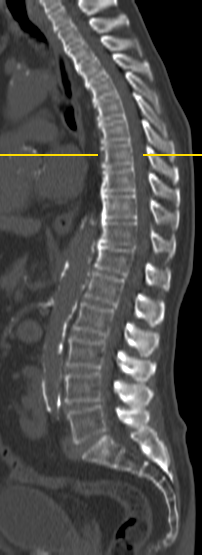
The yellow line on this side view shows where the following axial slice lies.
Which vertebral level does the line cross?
Level: T8.
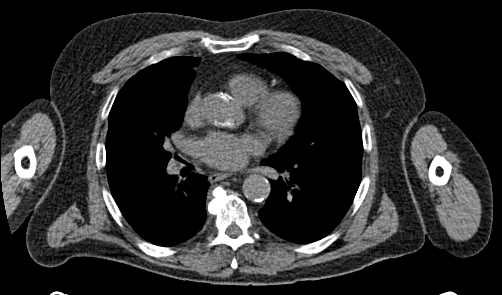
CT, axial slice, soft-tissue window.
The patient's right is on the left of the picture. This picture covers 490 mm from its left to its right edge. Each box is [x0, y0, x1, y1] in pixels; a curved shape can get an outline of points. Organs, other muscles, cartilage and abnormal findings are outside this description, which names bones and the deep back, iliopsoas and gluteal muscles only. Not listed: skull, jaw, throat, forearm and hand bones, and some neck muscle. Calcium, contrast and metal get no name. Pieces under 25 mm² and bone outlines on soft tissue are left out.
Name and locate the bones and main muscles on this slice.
| Structure | Location |
|---|---|
| part of T7 | [232, 258, 236, 268] |
| T8 vertebra | [208, 196, 253, 248] |
| left 4th rib | [301, 53, 310, 60] |
| left 5th rib | [346, 81, 360, 106] |
| left 6th rib | [363, 125, 370, 151] |
| left 7th rib | [352, 178, 368, 214] |
| left 8th rib | [295, 235, 336, 252] |
| right 4th rib | [149, 56, 157, 63] |
| right 5th rib | [101, 90, 116, 118] |
| right 6th rib | [97, 144, 105, 169] |
| right 7th rib | [103, 192, 122, 226] |
| right 8th rib | [140, 244, 174, 255] |
| sternum | [209, 37, 249, 52] |
| left humerus | [429, 155, 450, 185] |
| right humerus | [15, 145, 35, 178] |
| left deep back muscles | [240, 245, 287, 266] |
| right deep back muscles | [183, 245, 230, 269] |